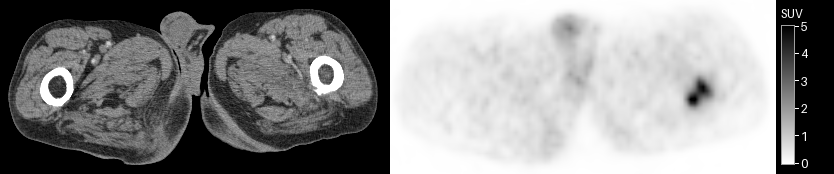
FDG PET/CT, axial slice; left: CT; right: PET, darker meaning more uptake.
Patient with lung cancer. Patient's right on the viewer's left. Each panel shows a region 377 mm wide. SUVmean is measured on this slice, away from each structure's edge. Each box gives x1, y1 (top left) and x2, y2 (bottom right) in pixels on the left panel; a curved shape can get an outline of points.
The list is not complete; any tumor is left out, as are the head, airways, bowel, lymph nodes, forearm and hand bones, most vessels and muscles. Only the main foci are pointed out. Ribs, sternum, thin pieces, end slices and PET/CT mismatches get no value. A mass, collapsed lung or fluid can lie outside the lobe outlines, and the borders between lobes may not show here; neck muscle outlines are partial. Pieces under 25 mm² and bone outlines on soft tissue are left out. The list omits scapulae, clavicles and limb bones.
Upper thighs.
Left gluteus maximus: x1=272 y1=114 x2=327 y2=128. Right gluteus maximus x1=66 y1=112 x2=137 y2=145: SUVmean 0.5.
Focal uptake in the left thigh, at x1=299 y1=94 x2=307 y2=103: peak above SUV 5, the top of the scale. A focus of increased uptake lies in the left thigh, at x1=308 y1=84 x2=316 y2=92; peak SUV 4.9 in this picture.